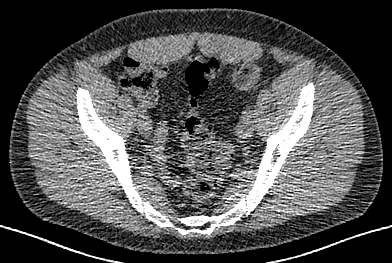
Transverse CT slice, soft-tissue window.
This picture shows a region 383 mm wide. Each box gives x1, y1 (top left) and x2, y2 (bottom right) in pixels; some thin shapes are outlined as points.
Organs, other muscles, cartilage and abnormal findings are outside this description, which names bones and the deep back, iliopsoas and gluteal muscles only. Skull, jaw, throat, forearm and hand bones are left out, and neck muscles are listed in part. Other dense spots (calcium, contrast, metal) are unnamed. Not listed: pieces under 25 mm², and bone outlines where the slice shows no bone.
The slice passes through the pelvis.
[{"structure": "left iliac bone", "location": "outline 308,83 313,84 313,100 306,132 289,150 264,196 247,213 245,201 267,149 268,138 287,122"}, {"structure": "right iliac bone", "location": "outline 79,87 87,90 93,109 105,125 122,138 133,185 142,201 139,211 128,199 102,150 83,131 77,112"}, {"structure": "sacrum", "location": "outline 242,198 246,211 239,219 230,225 216,226 209,234 196,231 182,234 173,226 157,225 145,214 145,203 149,203 176,227 179,225 177,218 226,214"}, {"structure": "left gluteus maximus", "location": "x1=248 y1=174 x2=350 y2=228"}, {"structure": "right gluteus maximus", "location": "outline 37,170 101,190 141,215 149,223 149,231 137,233 122,228 54,199 37,182"}, {"structure": "left gluteus medius", "location": "x1=290 y1=80 x2=359 y2=179"}, {"structure": "right gluteus medius", "location": "x1=30 y1=84 x2=110 y2=185"}, {"structure": "left gluteus minimus", "location": "x1=300 y1=81 x2=332 y2=148"}, {"structure": "right gluteus minimus", "location": "outline 60,81 72,89 76,119 99,150 101,159 80,149 63,128 59,111"}, {"structure": "left iliopsoas muscle", "location": "x1=253 y1=63 x2=309 y2=132"}, {"structure": "right iliopsoas muscle", "location": "x1=77 y1=66 x2=133 y2=132"}]